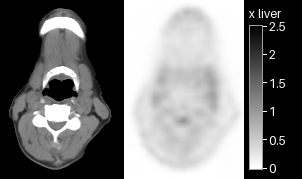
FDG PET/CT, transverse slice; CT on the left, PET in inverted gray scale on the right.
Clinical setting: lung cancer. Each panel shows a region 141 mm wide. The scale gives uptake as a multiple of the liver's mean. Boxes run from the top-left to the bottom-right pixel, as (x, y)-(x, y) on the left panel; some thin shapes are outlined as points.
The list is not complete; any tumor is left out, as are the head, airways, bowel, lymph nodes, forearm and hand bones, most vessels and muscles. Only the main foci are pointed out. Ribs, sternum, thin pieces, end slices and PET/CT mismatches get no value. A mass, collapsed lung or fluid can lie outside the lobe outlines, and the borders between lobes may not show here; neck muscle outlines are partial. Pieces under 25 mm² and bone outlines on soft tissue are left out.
Level of the middle cervical spine.
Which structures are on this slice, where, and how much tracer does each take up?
[{"structure": "cervical vertebrae (parts of two levels)", "location": "(49, 105)-(64, 114) and outline (46, 107) (54, 115) (59, 115) (65, 107) (68, 107) (67, 119) (77, 119) (78, 125) (65, 128) (54, 141) (49, 129) (41, 122) (34, 121) (36, 115) (46, 117) and (34, 122)-(43, 126)"}]